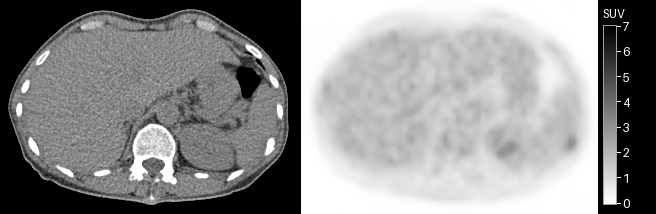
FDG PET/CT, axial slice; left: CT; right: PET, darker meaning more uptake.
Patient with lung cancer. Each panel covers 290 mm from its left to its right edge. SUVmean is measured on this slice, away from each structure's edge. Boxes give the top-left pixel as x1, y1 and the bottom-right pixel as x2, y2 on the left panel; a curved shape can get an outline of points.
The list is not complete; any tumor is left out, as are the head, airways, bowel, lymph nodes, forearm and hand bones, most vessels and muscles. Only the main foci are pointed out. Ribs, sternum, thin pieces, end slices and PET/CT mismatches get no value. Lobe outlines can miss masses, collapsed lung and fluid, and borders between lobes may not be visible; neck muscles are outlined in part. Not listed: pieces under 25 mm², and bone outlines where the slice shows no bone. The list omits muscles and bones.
Abdomen.
Left adrenal gland: x1=185 y1=107 x2=196 y2=117. The right adrenal gland is at x1=125 y1=121 x2=130 y2=137. Left kidney, x1=182 y1=123 x2=232 y2=168, SUVmean about 2.1, above the liver. Liver, x1=26 y1=27 x2=236 y2=168, SUVmean about 1.8. The spleen is at x1=220 y1=86 x2=275 y2=165, SUVmean about 1.7, similar to the liver. The stomach is at x1=197 y1=64 x2=236 y2=114, SUVmean about 1.9, similar to the liver. The aorta is at x1=156 y1=103 x2=178 y2=123, SUVmean about 1.7, similar to the liver. The inferior vena cava is at x1=123 y1=101 x2=144 y2=120, SUVmean about 1.6, similar to the liver.